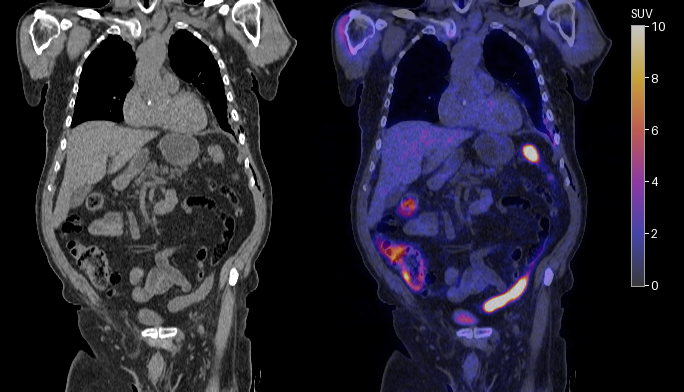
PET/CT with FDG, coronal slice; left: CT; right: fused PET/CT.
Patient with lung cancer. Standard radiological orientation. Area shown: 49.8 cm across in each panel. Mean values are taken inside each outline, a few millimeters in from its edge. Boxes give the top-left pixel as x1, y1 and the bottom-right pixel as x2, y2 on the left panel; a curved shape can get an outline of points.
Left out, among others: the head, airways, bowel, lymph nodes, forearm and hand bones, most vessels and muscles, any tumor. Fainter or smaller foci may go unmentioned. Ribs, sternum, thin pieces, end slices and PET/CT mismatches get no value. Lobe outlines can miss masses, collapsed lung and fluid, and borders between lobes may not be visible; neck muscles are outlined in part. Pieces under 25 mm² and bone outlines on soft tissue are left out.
The plane lies in the middle of the trunk.
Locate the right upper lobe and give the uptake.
At x1=80 y1=36 x2=134 y2=85; SUVmean about 0.4, well below the liver.
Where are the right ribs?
At x1=107 y1=26 x2=119 y2=33 and x1=96 y1=36 x2=103 y2=42 and x1=84 y1=51 x2=89 y2=57 and x1=76 y1=66 x2=81 y2=74 and x1=73 y1=84 x2=76 y2=93 and x1=70 y1=99 x2=73 y2=106 and x1=65 y1=116 x2=70 y2=127 and x1=61 y1=139 x2=64 y2=149 and x1=54 y1=161 x2=58 y2=172.
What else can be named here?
Gallbladder: x1=70 y1=186 x2=91 y2=207; SUVmean about 1.2, below the liver
Right middle lobe: x1=71 y1=79 x2=130 y2=127; SUVmean about 0.4, well below the liver
Left ilium: x1=229 y1=268 x2=237 y2=284
Pancreas: x1=134 y1=163 x2=184 y2=187; SUVmean about 1.1, below the liver
Left humerus: x1=232 y1=0 x2=259 y2=46; SUVmean about 0.9
Stomach: x1=159 y1=133 x2=199 y2=168 and x1=119 y1=150 x2=147 y2=181; SUVmean about 1.1, below the liver
Main pulmonary artery: x1=162 y1=73 x2=178 y2=93; SUVmean about 1.4, below the liver
Left ventricle: x1=159 y1=99 x2=201 y2=128; SUVmean about 1.6, below the liver
Right humerus: x1=29 y1=11 x2=59 y2=53; SUVmean about 1.2
Aorta: x1=135 y1=41 x2=166 y2=102; SUVmean about 1.2, below the liver
Left ribs: x1=176 y1=23 x2=187 y2=27 and x1=194 y1=32 x2=200 y2=38 and x1=209 y1=45 x2=215 y2=52 and x1=218 y1=60 x2=223 y2=67 and x1=223 y1=75 x2=228 y2=83 and x1=227 y1=92 x2=231 y2=100 and x1=232 y1=111 x2=237 y2=119 and x1=239 y1=133 x2=243 y2=143 and x1=245 y1=158 x2=248 y2=168 and x1=251 y1=178 x2=253 y2=185
Right clavicle: x1=125 y1=21 x2=140 y2=37 and x1=79 y1=9 x2=98 y2=18 and x1=116 y1=21 x2=122 y2=22; SUVmean about 1.0
Left scapula: x1=220 y1=4 x2=228 y2=14 and x1=255 y1=0 x2=259 y2=3
Right pubic bone near the pubic tubercle: x1=141 y1=328 x2=156 y2=337
Left pubic bone near the pubic tubercle: x1=159 y1=328 x2=175 y2=338; SUVmean about 2.3
Portal and splenic vein: x1=143 y1=178 x2=165 y2=187 and x1=110 y1=154 x2=114 y2=157
Right ventricle: x1=149 y1=109 x2=159 y2=127
Left clavicle: x1=204 y1=0 x2=221 y2=7
Urinary bladder: x1=138 y1=309 x2=161 y2=325; peak SUV 5.2 in this picture
Myocardium: outline 182,90 195,94 205,107 207,125 196,134 178,134 160,127 159,111 165,114 168,123 176,129 195,129 202,125 202,113 191,98 182,98 178,102 171,102 171,94; SUVmean about 1.3, below the liver
Right atrium: x1=122 y1=84 x2=152 y2=127; SUVmean about 1.3, below the liver
Left upper lobe: x1=169 y1=30 x2=231 y2=132; SUVmean about 0.4, well below the liver
Right scapula: x1=60 y1=19 x2=70 y2=29 and x1=34 y1=9 x2=42 y2=16
Liver: outline 84,122 111,122 117,128 144,129 145,131 156,131 158,134 140,148 140,151 134,156 130,164 127,160 116,172 105,173 97,183 77,187 69,195 67,215 57,226 53,226 52,212 63,181 63,173 65,172 68,139 72,129; SUVmean about 2.0
Left femoral vein: x1=198 y1=324 x2=201 y2=331
Focal uptake in the right arm or shoulder, at x1=23 y1=15 x2=33 y2=44: peak SUV 4.1 in this picture. There is a focus of increased uptake in the right arm or shoulder (peak SUV 3.2 in this picture), at x1=31 y1=45 x2=36 y2=55. Focal uptake in the chest, left of the midline, next to the left upper lobe and a left rib, at x1=231 y1=133 x2=236 y2=136: peak SUV 3.0 in this picture. A focus of increased uptake lies in the chest, left of the midline, next to the left upper lobe and a left rib, at x1=229 y1=118 x2=231 y2=123; peak SUV 2.9 in this picture.
There is increased uptake outside the named organs at x1=63 y1=242 x2=108 y2=290 and x1=207 y1=144 x2=223 y2=162 (highest among them: peak over SUV 10, where the scale ends). Uptake is also increased at x1=167 y1=274 x2=212 y2=312 and x1=84 y1=199 x2=100 y2=215 (highest among them: peak over SUV 10, where the scale ends).